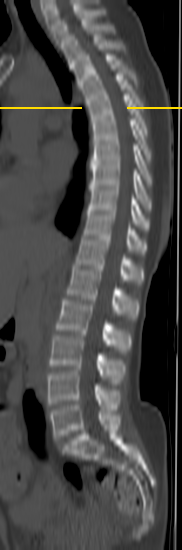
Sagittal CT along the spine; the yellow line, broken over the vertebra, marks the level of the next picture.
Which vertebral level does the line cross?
The line runs through the body of T6.
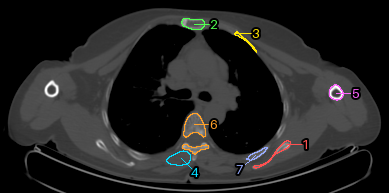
Axial CT, bone window.
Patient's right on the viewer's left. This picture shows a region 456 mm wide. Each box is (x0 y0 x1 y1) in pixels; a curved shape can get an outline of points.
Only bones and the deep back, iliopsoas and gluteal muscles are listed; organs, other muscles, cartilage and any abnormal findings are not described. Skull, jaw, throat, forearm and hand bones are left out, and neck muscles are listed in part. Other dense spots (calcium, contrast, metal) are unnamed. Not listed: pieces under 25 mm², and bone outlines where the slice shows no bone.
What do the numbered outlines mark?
1: left scapula
2: sternum
3: left 2nd rib
4: right deep back muscles
5: left humerus
6: T6 vertebra
7: left 6th rib
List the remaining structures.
Part of T5: (192 155 195 159)
Left 3rd rib: (274 75 283 92)
Left 4th rib: (284 102 287 115)
Left 5th rib: (276 125 284 138)
Right 3rd rib: (106 82 111 99)
Right 4th rib: (102 111 108 127)
Right 5th rib: (111 135 119 145)
Right 6th rib: (129 150 147 159)
Right humerus: (44 80 58 97)
Right scapula: (95 138 134 165)
Left deep back muscles: (198 151 221 166)